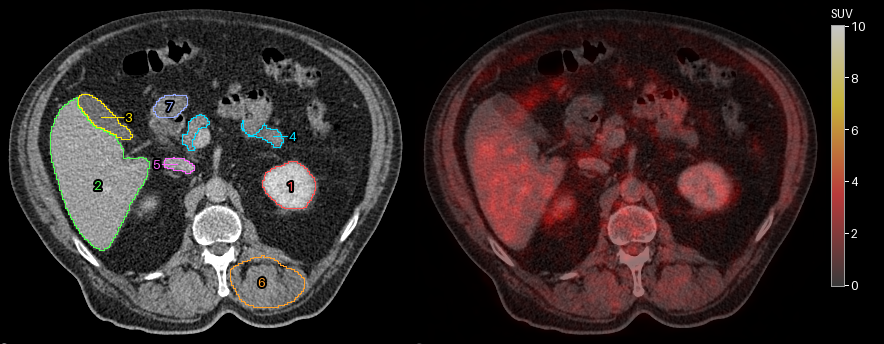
18F-FDG PET/CT, axial view; CT on the left, PET fused with CT on the right.
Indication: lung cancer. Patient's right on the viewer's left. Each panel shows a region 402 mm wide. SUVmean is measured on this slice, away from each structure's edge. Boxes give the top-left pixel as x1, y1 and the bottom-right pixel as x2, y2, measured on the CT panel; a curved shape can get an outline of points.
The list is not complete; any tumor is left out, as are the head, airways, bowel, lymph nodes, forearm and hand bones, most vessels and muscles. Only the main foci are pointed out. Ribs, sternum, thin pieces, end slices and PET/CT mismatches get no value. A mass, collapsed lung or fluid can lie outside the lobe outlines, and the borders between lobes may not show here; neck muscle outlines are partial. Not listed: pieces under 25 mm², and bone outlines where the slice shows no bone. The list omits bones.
Abdominal level.
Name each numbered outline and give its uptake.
1: left kidney, SUVmean 2.1, similar to the liver
2: liver, SUVmean 2.2
3: gallbladder, SUVmean 1.3, below the liver
4: pancreas, SUVmean 1.2, below the liver
5: inferior vena cava, SUVmean 1.6, below the liver
6: left deep back muscles, SUVmean 1.2
7: stomach, SUVmean 0.7, well below the liver
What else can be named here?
Right adrenal gland: x1=164 y1=171 x2=178 y2=177
Right kidney: x1=138 y1=195 x2=157 y2=214
Aorta: x1=205 y1=177 x2=227 y2=202; SUVmean 1.5, below the liver
Portal and splenic vein: x1=193 y1=128 x2=210 y2=147
Right deep back muscles: x1=139 y1=266 x2=215 y2=314; SUVmean 1.3
Left psoas: x1=247 y1=225 x2=255 y2=240
Right psoas: x1=184 y1=232 x2=190 y2=248